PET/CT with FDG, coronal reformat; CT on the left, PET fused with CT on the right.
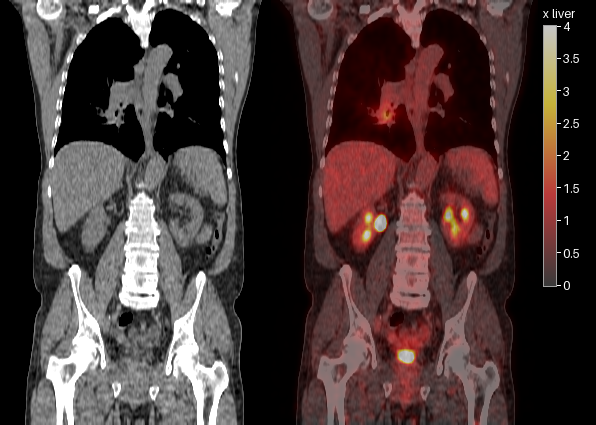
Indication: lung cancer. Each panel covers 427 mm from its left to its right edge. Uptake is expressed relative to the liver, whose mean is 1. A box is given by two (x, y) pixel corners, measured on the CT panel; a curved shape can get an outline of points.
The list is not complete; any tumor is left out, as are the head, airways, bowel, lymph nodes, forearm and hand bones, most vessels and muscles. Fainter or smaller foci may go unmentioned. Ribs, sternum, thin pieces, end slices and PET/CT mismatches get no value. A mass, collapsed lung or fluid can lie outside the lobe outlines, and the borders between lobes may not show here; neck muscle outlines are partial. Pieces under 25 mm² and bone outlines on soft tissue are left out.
The plane lies in the middle of the trunk.
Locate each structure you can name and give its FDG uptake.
Structures:
- Right adrenal: (118, 181)-(122, 190)
- Bladder: (136, 359)-(145, 361)
- Left kidney: (169, 194)-(202, 246); about 1.4 x liver
- Right kidney: (81, 203)-(105, 249); about 2.3 x liver
- Liver: (52, 141)-(124, 230); here 1.1 times the whole liver's mean
- Lower lobe of the left lung: (153, 103)-(224, 161) and (158, 91)-(165, 105); about 0.3 x liver
- Lower lobe of the right lung: (54, 94)-(144, 158); about 0.4 x liver
- Upper lobe of the left lung: (150, 9)-(219, 111); about 0.2 x liver
- Upper lobe of the right lung: (64, 19)-(142, 105); about 0.4 x liver
- Spleen: (175, 147)-(226, 202); about 1.0 x liver
- Aorta: (142, 44)-(171, 108) and (145, 153)-(165, 190); about 0.8 x liver
- Right iliac artery: (103, 316)-(108, 330)
- Right external iliac vein: (105, 322)-(108, 333)
- Pulmonary artery: (166, 75)-(182, 96)
- Left gluteus medius: (201, 281)-(229, 358); about 0.3 x liver
- Right gluteus medius: (40, 278)-(69, 358); about 0.3 x liver
- Left gluteus minimus: (193, 312)-(211, 361); about 0.3 x liver
- Right gluteus minimus: outline (72, 300) (74, 300) (77, 309) (77, 327) (69, 346) (66, 346) (58, 355) (54, 355) (54, 350) (63, 340) (70, 324); about 0.3 x liver
- Left iliopsoas muscle: (159, 222)-(194, 318); about 0.3 x liver
- Right iliopsoas muscle: (80, 225)-(123, 321); about 0.3 x liver
- Left iliac bone and acetabulum: outline (199, 272) (203, 272) (205, 280) (192, 325) (193, 340) (198, 349) (194, 355) (178, 355) (177, 358) (172, 358) (171, 368) (176, 369) (177, 374) (173, 374) (172, 371) (171, 374) (166, 374) (167, 359) (174, 336) (174, 325) (178, 319) (186, 316) (189, 309) (194, 305) (197, 296) (196, 278); about 0.4 x liver
- Left ischiopubic ramus: (149, 384)-(158, 399)
- Right iliac bone and acetabulum: outline (71, 266) (77, 266) (79, 269) (78, 290) (80, 299) (91, 312) (94, 321) (97, 322) (104, 353) (104, 368) (101, 368) (100, 356) (93, 349) (73, 343) (74, 337) (78, 333) (79, 322) (76, 300) (68, 274); about 0.5 x liver
- Right ischiopubic ramus: (112, 381)-(120, 396)
- Sacrum: (120, 294)-(157, 308); about 0.7 x liver
- Left clavicle: (186, 0)-(190, 2)
- Right clavicle: (89, 6)-(97, 11)
- Left femur: (173, 350)-(227, 424); about 0.2 x liver
- Right femur: (47, 344)-(97, 424); about 0.3 x liver
- Left humerus: (214, 0)-(240, 8); about 0.1 x liver
- Right humerus: (37, 0)-(61, 18); about 0.2 x liver
- Left scapula: (216, 6)-(232, 18) and (197, 0)-(204, 5)
- Vertebrae (parts of 8 levels): (126, 0)-(160, 18) and (131, 16)-(150, 30) and (138, 31)-(149, 46) and (131, 194)-(152, 202) and (128, 209)-(156, 224) and (125, 228)-(158, 246) and (125, 253)-(157, 271) and (122, 272)-(157, 293); about 0.7 x liver
- Right ribs: outline (111, 6) (120, 6) (120, 8) (118, 9) (118, 11) (112, 11) (111, 15) (108, 15) (107, 18) (104, 18) (103, 21) (99, 21) (97, 24) (97, 19) (99, 18) (99, 16) (102, 15) (102, 12) (108, 12) and (125, 16)-(128, 21) and (77, 34)-(85, 43) and (67, 53)-(72, 61) and (62, 72)-(66, 80) and (59, 87)-(64, 93) and (57, 100)-(61, 108) and (55, 116)-(60, 127) and (52, 137)-(55, 146) and (49, 159)-(53, 168) and (48, 187)-(50, 196)
- Left ribs: (150, 12)-(153, 21) and (191, 16)-(199, 24) and (209, 37)-(215, 43) and (217, 53)-(222, 58) and (219, 66)-(223, 74) and (219, 81)-(223, 90) and (219, 97)-(223, 108) and (221, 119)-(224, 130) and (224, 141)-(227, 152) and (227, 169)-(231, 177)
Increased uptake in or close to the bladder lies at (126, 350)-(144, 361); peak above the display maximum of 4 x liver. Increased uptake in or close to the left kidney lies at (172, 206)-(188, 236) and (189, 209)-(197, 221); brightest of these: peak above the display maximum of 4 x liver. On PET there is increased uptake at (91, 212)-(101, 240) and (103, 216)-(115, 230), in or next to the right kidney (highest among them: peak above the display maximum of 4 x liver).
A focus of increased uptake lies in the chest, right of the midline, next to the lower lobe of the right lung, at (109, 100)-(123, 121); up to 2.1 x liver.